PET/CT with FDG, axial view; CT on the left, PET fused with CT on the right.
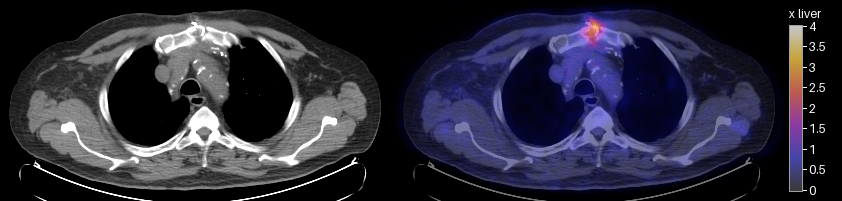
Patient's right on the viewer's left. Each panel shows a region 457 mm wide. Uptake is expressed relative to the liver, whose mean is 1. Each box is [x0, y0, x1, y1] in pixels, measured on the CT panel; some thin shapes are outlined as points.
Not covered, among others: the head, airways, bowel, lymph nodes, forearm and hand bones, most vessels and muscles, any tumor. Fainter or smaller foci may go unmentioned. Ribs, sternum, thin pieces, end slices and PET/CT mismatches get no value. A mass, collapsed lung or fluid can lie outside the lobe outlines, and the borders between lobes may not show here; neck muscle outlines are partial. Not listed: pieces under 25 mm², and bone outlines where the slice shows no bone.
Chest.
Structures:
Left lower lobe: [228, 121, 274, 141]
Left upper lobe: [224, 39, 291, 131]; mean uptake 0.3 times the liver's
Right upper lobe: [109, 47, 189, 143]; mean uptake 0.2 times the liver's
Aorta: [199, 67, 227, 100]
Left deep back muscles: [209, 144, 235, 165]; mean uptake 0.5 times the liver's
Right deep back muscles: [172, 145, 199, 166]; mean uptake 0.4 times the liver's
Left scapula: outline 325,116 335,118 336,122 326,124 320,135 296,154 296,163 290,164 273,158 260,159 264,153 271,157 287,156 293,153 319,133
Right scapula: outline 68,122 74,124 80,140 89,149 122,160 136,156 137,161 128,160 111,168 110,160 86,149 73,131 62,131 61,126
Sternum: [171, 22, 224, 47]
Vertebrae (parts of two levels): [190, 107, 217, 127] and [209, 127, 233, 147] and [176, 128, 200, 149]
Right ribs: [115, 49, 131, 69] and [100, 90, 108, 121] and outline 183,132 173,147 152,155 142,155 127,147 127,145 139,148 156,147
Left ribs: [259, 38, 284, 70] and [286, 100, 299, 129] and [227, 134, 258, 151]
There is a focus of increased uptake at the edge of the sternum (peak uptake 2.9 times the liver's mean), at [193, 18, 210, 37]. Focal uptake in the chest, near the midline, next to the sternum, at [196, 40, 203, 45]: peak uptake 1.9 times the liver's mean.